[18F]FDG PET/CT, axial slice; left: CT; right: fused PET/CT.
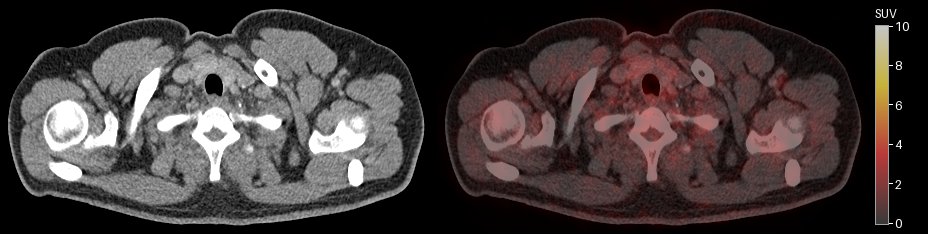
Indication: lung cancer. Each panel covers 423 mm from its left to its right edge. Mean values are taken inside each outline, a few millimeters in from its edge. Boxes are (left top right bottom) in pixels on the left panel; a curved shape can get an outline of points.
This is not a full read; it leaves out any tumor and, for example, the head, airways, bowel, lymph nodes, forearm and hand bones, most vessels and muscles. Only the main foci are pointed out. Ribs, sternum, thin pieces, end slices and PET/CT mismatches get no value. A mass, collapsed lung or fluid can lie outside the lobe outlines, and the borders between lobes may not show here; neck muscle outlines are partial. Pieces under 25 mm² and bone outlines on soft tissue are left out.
Level of the thoracic inlet.
[{"structure": "left lobe of the thyroid", "location": "(213 57 236 86)", "uptake": "mean SUV 1.4"}, {"structure": "right lobe of the thyroid", "location": "(193 58 212 84)", "uptake": "mean SUV 1.8"}, {"structure": "left paraspinal muscles", "location": "(223 146 252 180)", "uptake": "mean SUV 1.0"}, {"structure": "right paraspinal muscles", "location": "(178 144 208 179)", "uptake": "mean SUV 0.8"}, {"structure": "left clavicle", "location": "(254 59 277 86)", "uptake": "mean SUV 0.6"}, {"structure": "right clavicle", "location": "outline 159,67 161,72 156,85 130,134 140,85 149,73", "uptake": "mean SUV 0.7"}, {"structure": "left humerus", "location": "(346 112 367 129)"}, {"structure": "right humerus", "location": "(43 100 87 150)", "uptake": "mean SUV 1.1"}, {"structure": "left scapula", "location": "(309 117 367 153) and (348 159 363 185)", "uptake": "mean SUV 1.2"}, {"structure": "right scapula", "location": "(77 114 116 150) and (49 162 80 180)", "uptake": "mean SUV 0.8"}, {"structure": "vertebra", "location": "outline 213,107 225,112 239,137 223,147 219,179 212,180 209,153 192,133 201,116", "uptake": "mean SUV 1.6"}, {"structure": "right rib", "location": "(158 115 187 129)"}, {"structure": "left rib", "location": "(255 116 280 128)"}]